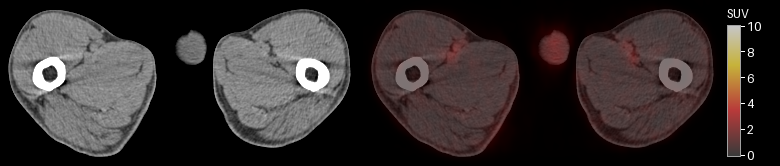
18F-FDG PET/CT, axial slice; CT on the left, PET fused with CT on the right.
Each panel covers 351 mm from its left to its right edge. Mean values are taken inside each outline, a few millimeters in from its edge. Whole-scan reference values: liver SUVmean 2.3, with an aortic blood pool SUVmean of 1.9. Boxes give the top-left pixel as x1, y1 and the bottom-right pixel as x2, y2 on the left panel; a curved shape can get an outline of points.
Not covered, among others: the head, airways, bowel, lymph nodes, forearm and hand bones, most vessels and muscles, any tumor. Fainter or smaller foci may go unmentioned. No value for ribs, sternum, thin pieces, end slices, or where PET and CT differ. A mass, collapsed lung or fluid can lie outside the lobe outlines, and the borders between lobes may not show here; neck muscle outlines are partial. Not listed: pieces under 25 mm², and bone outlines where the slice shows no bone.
Level of the upper thighs, below the pelvic bones.
Structures:
Left gluteus maximus: x1=288 y1=101 x2=319 y2=125; SUVmean 0.5
Right gluteus maximus: x1=46 y1=101 x2=107 y2=140; SUVmean 0.5
Left femur: x1=296 y1=58 x2=329 y2=91; SUVmean 0.4
Right femur: x1=32 y1=57 x2=65 y2=90; SUVmean 0.4